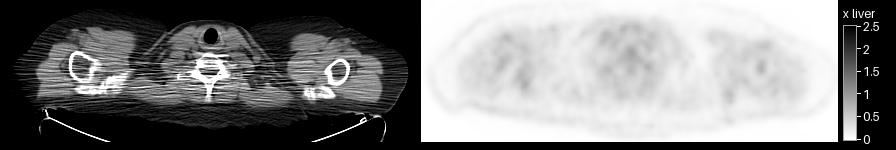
PET/CT with FDG, axial view; CT on the left, PET in inverted gray scale on the right.
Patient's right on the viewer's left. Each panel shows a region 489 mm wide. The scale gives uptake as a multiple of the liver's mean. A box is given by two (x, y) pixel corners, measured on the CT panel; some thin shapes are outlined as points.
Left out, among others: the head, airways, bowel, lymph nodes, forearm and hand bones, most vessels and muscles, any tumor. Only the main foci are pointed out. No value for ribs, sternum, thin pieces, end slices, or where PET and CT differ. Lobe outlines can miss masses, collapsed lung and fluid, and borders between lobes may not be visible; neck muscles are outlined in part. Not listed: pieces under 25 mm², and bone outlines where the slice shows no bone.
Level of the thoracic inlet.
[{"structure": "left deep back muscles", "location": "(215, 82)-(235, 100)", "uptake": "mean uptake 0.5 times the liver's"}, {"structure": "right deep back muscles", "location": "(181, 80)-(203, 98)", "uptake": "mean uptake 0.4 times the liver's"}, {"structure": "left clavicle", "location": "(305, 90)-(310, 96)"}, {"structure": "right clavicle", "location": "(103, 75)-(124, 92)"}, {"structure": "left humerus", "location": "(325, 59)-(349, 85)", "uptake": "mean uptake 0.5 times the liver's"}, {"structure": "right humerus", "location": "(69, 51)-(99, 83)", "uptake": "mean uptake 0.5 times the liver's"}, {"structure": "left scapula", "location": "(311, 86)-(333, 97)"}, {"structure": "right scapula", "location": "(76, 78)-(103, 93)"}, {"structure": "vertebrae (parts of two levels)", "location": "outline (206, 53) (217, 55) (225, 67) (234, 65) (233, 68) (226, 69) (228, 76) (213, 83) (209, 100) (206, 100) (205, 83) (189, 75) (194, 70) (207, 77) (217, 74) (220, 69) (217, 67) (196, 67) (196, 60) and (178, 74)-(186, 79)", "uptake": "mean uptake 0.7 times the liver's"}]